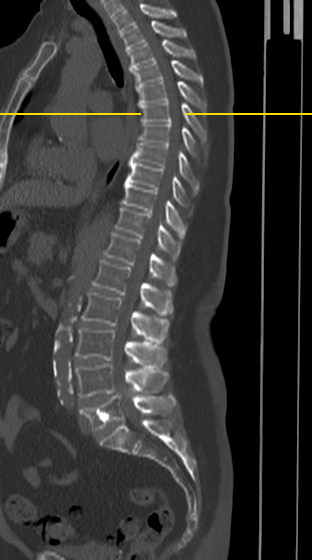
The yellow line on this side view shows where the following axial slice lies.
Level: T6.
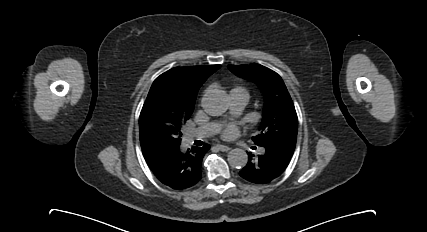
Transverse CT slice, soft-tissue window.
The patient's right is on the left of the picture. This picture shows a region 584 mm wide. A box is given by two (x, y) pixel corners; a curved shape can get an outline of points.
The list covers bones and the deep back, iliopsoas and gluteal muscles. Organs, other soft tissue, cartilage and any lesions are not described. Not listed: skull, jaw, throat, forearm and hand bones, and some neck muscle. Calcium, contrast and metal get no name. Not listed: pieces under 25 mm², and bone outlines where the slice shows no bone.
Anatomy:
- T6 vertebra: (207, 157)-(229, 179) and (207, 183)-(234, 193)
- Left 4th rib: (259, 60)-(281, 75)
- Left 5th rib: (295, 102)-(301, 123)
- Left 6th rib: outline (298, 147) (298, 155) (293, 169) (283, 181) (277, 184) (285, 177) (288, 165)
- Right 4th rib: (151, 62)-(174, 80)
- Right 5th rib: (136, 99)-(142, 117)
- Right 6th rib: outline (137, 146) (143, 160) (145, 161) (151, 179) (159, 187) (155, 185) (143, 171) (137, 155)
- Sternum: (207, 55)-(223, 63)
- Left humerus: (356, 77)-(371, 93)
- Right humerus: (50, 80)-(69, 95)
- Left scapula: (299, 169)-(313, 181)
- Right scapula: (131, 178)-(142, 188)
- Left deep back muscles: (225, 188)-(250, 197)
- Right deep back muscles: (192, 190)-(217, 201)